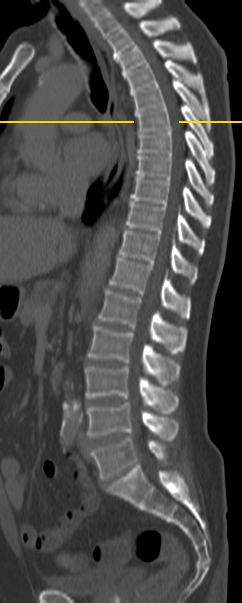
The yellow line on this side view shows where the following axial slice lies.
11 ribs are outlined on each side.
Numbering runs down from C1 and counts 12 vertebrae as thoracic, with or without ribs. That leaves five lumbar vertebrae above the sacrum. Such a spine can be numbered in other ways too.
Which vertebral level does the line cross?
The line runs through the body of T6.
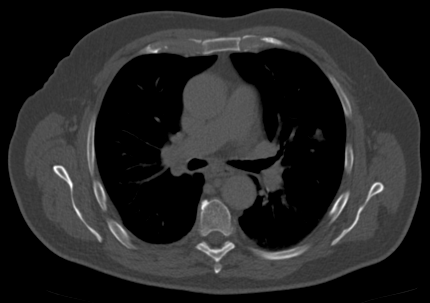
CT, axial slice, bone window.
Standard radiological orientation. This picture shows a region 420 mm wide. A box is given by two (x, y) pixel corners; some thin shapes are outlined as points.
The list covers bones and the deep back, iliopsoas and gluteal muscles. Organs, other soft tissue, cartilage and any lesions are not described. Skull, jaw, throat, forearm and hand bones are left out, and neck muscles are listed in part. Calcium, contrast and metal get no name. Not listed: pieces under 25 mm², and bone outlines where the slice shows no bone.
Part of T5 at (214, 263)-(221, 273). T6 vertebra at (200, 199)-(230, 236) and (195, 243)-(234, 261). The left 4th rib is at (330, 77)-(350, 117). Left 5th rib at (345, 146)-(352, 173). Left 6th rib: (330, 192)-(347, 224). Left 7th rib: (250, 246)-(306, 259). The right 3rd rib is at (140, 44)-(158, 53). Right 4th rib at (87, 120)-(93, 174). Right 5th rib: (94, 181)-(106, 210). Right 6th rib at (108, 221)-(135, 248). Sternum: (202, 37)-(242, 53). The left scapula is at outline (375, 182) (383, 185) (382, 191) (368, 200) (355, 225) (339, 240) (332, 243) (353, 222) (371, 185). Right scapula at outline (55, 165) (61, 165) (66, 170) (72, 182) (74, 203) (87, 224) (99, 234) (100, 241) (77, 215) (72, 205) (69, 186) (54, 172). The left deep back muscles are at (224, 251)-(256, 271). Right deep back muscles: (173, 252)-(210, 270).